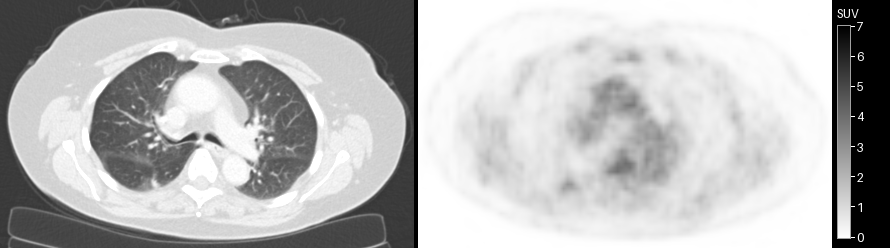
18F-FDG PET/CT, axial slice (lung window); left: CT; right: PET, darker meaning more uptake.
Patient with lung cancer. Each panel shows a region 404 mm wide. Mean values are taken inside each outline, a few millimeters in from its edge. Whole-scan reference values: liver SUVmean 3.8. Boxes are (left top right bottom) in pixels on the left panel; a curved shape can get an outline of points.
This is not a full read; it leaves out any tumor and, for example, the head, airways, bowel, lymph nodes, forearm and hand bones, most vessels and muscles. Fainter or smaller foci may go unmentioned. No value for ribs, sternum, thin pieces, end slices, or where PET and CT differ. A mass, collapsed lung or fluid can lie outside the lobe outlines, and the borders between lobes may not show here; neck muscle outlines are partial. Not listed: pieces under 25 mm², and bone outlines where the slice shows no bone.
Thoracic level.
Left lower lobe, (238 156 311 200), SUVmean 0.9, well below the liver. Right lower lobe, (101 144 199 191), SUVmean 0.9, well below the liver. Left upper lobe, (220 61 317 157), SUVmean 0.7, well below the liver. Right upper lobe (89 52 197 163): SUVmean 0.7, well below the liver. Aorta, (178 76 219 111) and (223 155 248 185), SUVmean 2.7, below the liver. Pulmonary artery (215 109 254 155): SUVmean 2.6, below the liver. The left deep back muscles are at (204 198 240 217), SUVmean 1.2. Right deep back muscles, (161 193 194 214), SUVmean 1.1. The left scapula is at (301 151 348 199). Right scapula at (63 140 96 197). Sternum: (192 50 226 61). The vertebra is at (189 150 217 182) and (183 186 222 206), SUVmean 3.1. Right ribs: (149 44 166 52) and (89 79 108 101) and (83 129 89 151) and (99 172 117 189). Left ribs at (247 50 266 60) and (307 95 322 125) and (310 152 320 174) and (267 192 296 206).